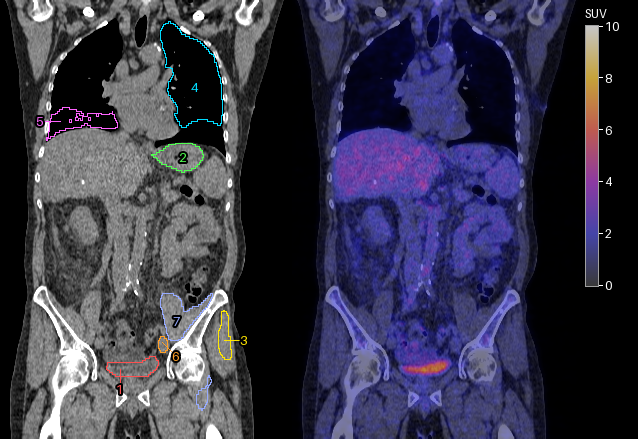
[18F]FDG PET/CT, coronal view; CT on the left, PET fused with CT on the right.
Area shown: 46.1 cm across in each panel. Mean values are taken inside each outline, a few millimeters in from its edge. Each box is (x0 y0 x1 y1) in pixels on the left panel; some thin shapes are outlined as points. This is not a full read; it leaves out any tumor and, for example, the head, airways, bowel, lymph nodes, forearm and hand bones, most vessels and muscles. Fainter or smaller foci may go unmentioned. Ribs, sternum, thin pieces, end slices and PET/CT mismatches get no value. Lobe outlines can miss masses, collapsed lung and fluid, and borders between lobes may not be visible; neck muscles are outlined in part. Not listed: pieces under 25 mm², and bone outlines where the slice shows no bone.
The plane lies in the middle of the trunk.
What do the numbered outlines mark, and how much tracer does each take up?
1: bladder, SUV up to 7.4 here
2: stomach with its contents, mean SUV 2.0, below the liver
3: left gluteus medius, mean SUV 1.1
4: upper lobe of the left lung, mean SUV 0.5, well below the liver
5: lower lobe of the right lung, mean SUV 0.6, well below the liver
6: left iliac vein, mean SUV 1.6, below the liver
7: left iliopsoas muscle, mean SUV 1.0
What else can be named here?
Right kidney: (69 206 97 243); mean SUV 1.9, below the liver
Liver: (41 129 147 202); mean SUV 2.7
Lower lobe of the left lung: (156 120 225 153); mean SUV 0.2, well below the liver
Middle lobe of the right lung: (51 92 112 113); mean SUV 0.6, well below the liver
Upper lobe of the right lung: (51 21 120 104); mean SUV 0.6, well below the liver
Pancreas: (161 182 177 202); mean SUV 2.1, below the liver
Spleen: (193 154 226 198); mean SUV 2.2, below the liver
Heart muscle: (148 107 178 140); mean SUV 1.0, well below the liver
Left atrium: (120 94 162 130); mean SUV 1.5, below the liver
Right atrium: (123 122 128 125)
Left ventricle: (151 113 167 132)
Aorta: (128 206 145 277) and (139 47 159 63); mean SUV 2.1, below the liver
Left common iliac artery: (131 278 142 297); mean SUV 1.6, below the liver
Left iliac artery: (160 326 165 335)
Right iliac artery: (114 278 130 303) and (96 323 100 333)
Right external iliac vein: (95 336 103 348); mean SUV 1.3, below the liver
Right common iliac vein: (114 281 120 290)
IVC: (99 182 128 279) and (112 124 134 147); mean SUV 1.8, below the liver
Portal or splenic vein: (160 189 163 192)
Pulmonary artery: (109 68 157 91); mean SUV 1.5, below the liver
Right gluteus medius: (27 310 42 374); mean SUV 1.0
Left gluteus minimus: (205 311 219 365); mean SUV 0.9
Right gluteus minimus: (41 310 56 359); mean SUV 1.1
Right iliopsoas muscle: (52 291 100 342) and (62 401 66 410); mean SUV 1.1
Left iliac bone and acetabulum: outline 217,289 221,289 225,293 227,301 213,311 205,326 200,338 200,352 186,354 178,363 176,361 171,366 173,376 168,378 166,368 171,347 186,335 196,319 208,307; mean SUV 1.7
Left pubis: (137 390 148 406); mean SUV 1.9
Right iliac bone and acetabulum: outline 40,285 44,285 52,305 66,324 70,326 76,337 86,343 94,353 97,370 94,380 92,378 92,370 87,365 86,367 82,361 73,357 62,357 63,355 60,354 60,336 55,325 48,311 34,301 34,293; mean SUV 1.6
Right pubis: (116 390 125 406)
Left clavicle: (193 11 202 20); mean SUV 0.9
Right clavicle: (83 8 92 16)
Left femur: (175 353 203 382) and (206 424 221 438); mean SUV 0.7
Right femur: (40 355 87 438); mean SUV 0.8
Left humerus: (236 0 258 25); mean SUV 0.7
Right humerus: (32 0 51 20); mean SUV 0.8
Vertebra: (142 0 148 3)
Right ribs: (96 21 106 29) and (74 39 80 44) and (60 53 65 59) and (52 66 57 74) and (48 83 52 91) and (46 103 50 110) and (45 122 47 134) and (39 146 42 157) and (35 173 38 181) and (37 199 40 207)
Left ribs: (181 26 189 35) and (203 41 210 46) and (217 58 220 67) and (221 77 226 83) and (222 94 226 102) and (223 113 227 123) and (223 131 227 140) and (226 152 230 162) and (228 178 230 187) and (226 203 228 209)